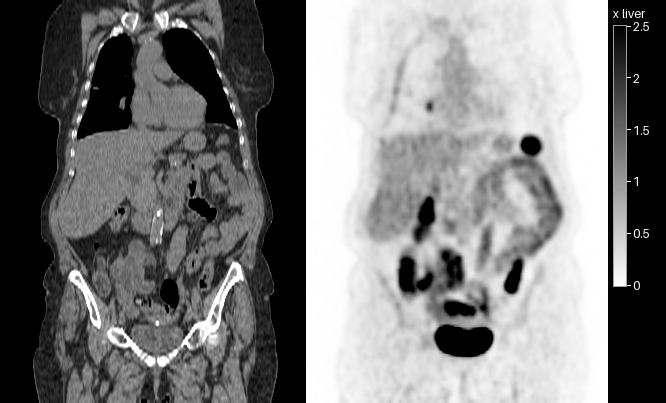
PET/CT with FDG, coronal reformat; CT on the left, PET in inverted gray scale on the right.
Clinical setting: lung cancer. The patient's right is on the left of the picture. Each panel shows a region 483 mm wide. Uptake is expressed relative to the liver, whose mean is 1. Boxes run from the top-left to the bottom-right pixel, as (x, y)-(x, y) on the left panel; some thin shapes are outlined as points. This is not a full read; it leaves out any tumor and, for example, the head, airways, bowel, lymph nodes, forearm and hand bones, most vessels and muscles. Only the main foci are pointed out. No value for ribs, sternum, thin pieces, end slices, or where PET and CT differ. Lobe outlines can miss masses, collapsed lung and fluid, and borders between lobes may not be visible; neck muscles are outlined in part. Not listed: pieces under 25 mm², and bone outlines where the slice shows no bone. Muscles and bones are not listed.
The plane lies in the middle of the trunk.
Urinary bladder (131, 325)-(182, 352): peak above 2.5 times the liver's mean, the top of the scale. The liver is at (59, 128)-(180, 236), mean uptake on this slice 1.0 times the whole liver's mean. Left lower lobe (207, 100)-(236, 127): mean uptake 0.2 times the liver's. Right lower lobe (78, 112)-(127, 136): mean uptake 0.3 times the liver's. Right middle lobe (86, 84)-(132, 124): mean uptake 0.4 times the liver's. Left upper lobe (163, 28)-(225, 108): mean uptake 0.2 times the liver's. Right upper lobe, (92, 34)-(132, 90), mean uptake 0.3 times the liver's. Pancreas, (132, 172)-(154, 211) and (169, 153)-(186, 168), mean uptake 0.8 times the liver's. Stomach, (183, 131)-(206, 152), mean uptake 1.0 times the liver's. The myocardium is at outline (175, 84) (188, 84) (189, 87) (194, 87) (194, 90) (198, 91) (206, 100) (204, 121) (198, 127) (169, 127) (163, 121) (161, 109) (165, 109) (166, 115) (173, 122) (182, 122) (183, 125) (190, 125) (191, 122) (196, 122) (200, 115) (200, 100) (189, 90) (170, 93) (170, 87) (174, 87). Right atrium (130, 91)-(160, 124): mean uptake 0.8 times the liver's. Left ventricle (161, 91)-(200, 124): mean uptake 0.6 times the liver's. Aorta, (137, 37)-(165, 99) and (150, 200)-(162, 240), mean uptake 0.9 times the liver's. Left iliac artery at (186, 300)-(192, 315). Right common iliac artery at (150, 241)-(154, 246). Right external iliac artery at (119, 312)-(122, 315). The left external iliac vein is at (185, 312)-(191, 321). Right external iliac or femoral vein at (119, 316)-(124, 324). The inferior vena cava is at (136, 122)-(146, 130). Portal and splenic vein at (132, 166)-(151, 174). Pulmonary artery, (152, 62)-(171, 80), mean uptake 0.8 times the liver's.
A focus of increased uptake lies in the lower chest or upper abdomen, left of the midline, at (215, 137)-(234, 155); peak above 2.5 times the liver's mean, the top of the scale. A focus of increased uptake lies in the right lung field, in or next to the right middle lobe, at (120, 103)-(126, 111); peak uptake 2.0 times the liver's mean.
There is increased uptake outside the named organs at (93, 256)-(127, 293) and (199, 259)-(215, 293) (highest among them: peak above 2.5 times the liver's mean, the top of the scale). Uptake is also increased at (108, 197)-(128, 240), (136, 250)-(156, 286), (138, 300)-(169, 315) and (174, 303)-(180, 311) (highest among them: peak above 2.5 times the liver's mean, the top of the scale).